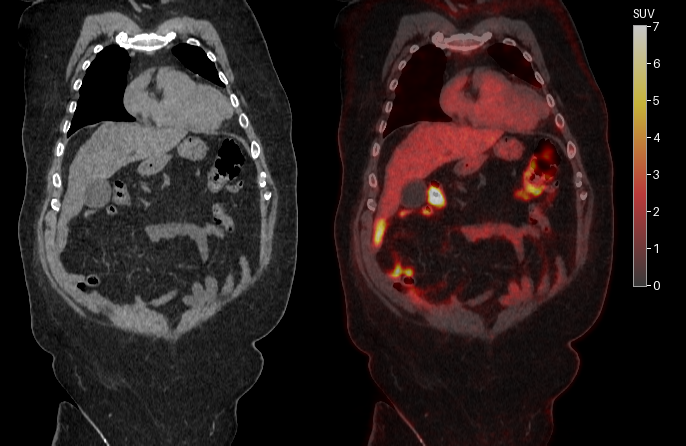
[18F]FDG PET/CT, coronal reformat; CT on the left, PET fused with CT on the right.
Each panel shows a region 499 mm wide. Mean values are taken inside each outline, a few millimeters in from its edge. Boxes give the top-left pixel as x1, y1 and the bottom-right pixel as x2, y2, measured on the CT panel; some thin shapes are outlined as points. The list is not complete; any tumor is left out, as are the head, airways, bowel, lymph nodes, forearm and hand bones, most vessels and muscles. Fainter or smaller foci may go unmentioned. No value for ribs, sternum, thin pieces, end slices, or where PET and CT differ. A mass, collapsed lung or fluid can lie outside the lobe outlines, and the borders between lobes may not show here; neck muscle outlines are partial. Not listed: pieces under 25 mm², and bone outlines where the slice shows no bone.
The plane lies in the front part of the trunk.
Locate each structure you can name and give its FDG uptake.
Structures:
Gallbladder: x1=84 y1=178 x2=111 y2=207; SUVmean 0.4, well below the liver
Liver: outline 104,121 128,122 148,129 182,129 187,131 187,134 183,135 180,141 172,148 165,151 164,155 141,158 140,160 126,163 120,169 115,170 111,176 96,177 87,184 83,191 81,211 68,220 59,237 57,235 57,222 63,196 68,186 68,168 80,145; SUVmean 2.1 away from the focus
Right middle lobe: x1=68 y1=82 x2=133 y2=134; SUVmean 0.4, well below the liver
Left upper lobe: x1=172 y1=44 x2=224 y2=85; SUVmean 0.4, well below the liver
Right upper lobe: x1=79 y1=45 x2=128 y2=92; SUVmean 0.4, well below the liver
Stomach: x1=177 y1=136 x2=206 y2=160 and x1=136 y1=154 x2=170 y2=176; SUVmean 1.5, below the liver
Myocardium: x1=186 y1=86 x2=232 y2=121; SUVmean 1.2, below the liver
Right atrium: x1=123 y1=80 x2=151 y2=118; SUVmean 1.6, below the liver
Left ventricle: x1=204 y1=98 x2=221 y2=109
Right ventricle: x1=150 y1=70 x2=218 y2=130; SUVmean 1.6, below the liver
Sternum: x1=129 y1=33 x2=167 y2=51
Right ribs: x1=94 y1=45 x2=101 y2=53 and x1=82 y1=61 x2=89 y2=69 and x1=74 y1=80 x2=81 y2=90 and x1=69 y1=103 x2=75 y2=113 and x1=63 y1=121 x2=69 y2=132 and x1=57 y1=143 x2=62 y2=155 and x1=52 y1=173 x2=59 y2=186 and x1=51 y1=199 x2=56 y2=209
Left ribs: x1=186 y1=38 x2=198 y2=44 and x1=207 y1=52 x2=215 y2=60 and x1=219 y1=73 x2=226 y2=85 and x1=230 y1=94 x2=237 y2=106 and x1=239 y1=115 x2=247 y2=127 and x1=251 y1=142 x2=259 y2=158
A focus of increased uptake lies at the edge of the liver, at x1=58 y1=220 x2=68 y2=242; peak SUV 6.6 in this picture.
There is also increased uptake at x1=76 y1=266 x2=95 y2=275, x1=211 y1=185 x2=224 y2=195 and x1=108 y1=210 x2=111 y2=212 (highest among them: peak SUV 6.9 in this picture), outside the named organs. Uptake is also increased at x1=112 y1=187 x2=128 y2=205 (peak above SUV 7, the top of the scale).